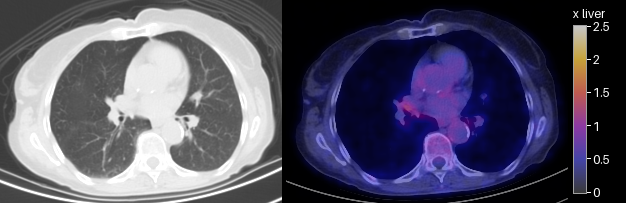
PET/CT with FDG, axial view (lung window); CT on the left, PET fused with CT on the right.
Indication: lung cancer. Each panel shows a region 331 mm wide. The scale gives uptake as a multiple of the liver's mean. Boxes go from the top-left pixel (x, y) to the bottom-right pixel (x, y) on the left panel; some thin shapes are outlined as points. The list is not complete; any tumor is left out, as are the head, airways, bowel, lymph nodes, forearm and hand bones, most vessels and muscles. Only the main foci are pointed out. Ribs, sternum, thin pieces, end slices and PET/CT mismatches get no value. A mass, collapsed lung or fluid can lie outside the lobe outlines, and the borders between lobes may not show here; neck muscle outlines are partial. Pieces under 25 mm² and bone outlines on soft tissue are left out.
Chest.
Left lower lobe, (169, 117) to (241, 171), mean uptake 0.2 times the liver's. Right lower lobe, (59, 117) to (150, 177), mean uptake 0.3 times the liver's. The right middle lobe is at (77, 68) to (126, 119), mean uptake 0.3 times the liver's. Left upper lobe, (153, 31) to (241, 122), mean uptake 0.2 times the liver's. Right upper lobe, outline (143, 36) (148, 39) (136, 51) (126, 68) (98, 68) (85, 79) (77, 91) (76, 104) (85, 117) (94, 121) (78, 128) (59, 145) (50, 127) (50, 103) (63, 70) (91, 42) (120, 41), mean uptake 0.2 times the liver's. Left atrium (141, 94) to (174, 115): mean uptake 0.7 times the liver's. Right atrium: (126, 64) to (133, 80). The aorta is at (134, 64) to (163, 91) and (162, 120) to (183, 144), mean uptake 0.7 times the liver's. Junction of the right ventricular outflow tract and the main pulmonary artery, (151, 48) to (180, 78), mean uptake 0.6 times the liver's. Pulmonary artery: (191, 120) to (196, 124). The left deep back muscles are at (158, 173) to (189, 186), mean uptake 0.4 times the liver's. The right deep back muscles are at (126, 175) to (151, 188), mean uptake 0.4 times the liver's. The left scapula is at (249, 117) to (259, 137). Right scapula: (30, 134) to (59, 165). The sternum is at (124, 25) to (150, 37). Vertebrae (parts of two levels) (137, 133) to (167, 170) and (148, 172) to (158, 181): mean uptake 0.8 times the liver's. Right ribs: (45, 85) to (53, 105) and (44, 118) to (49, 136) and (54, 145) to (64, 162) and (110, 156) to (138, 182) and (77, 173) to (92, 184). Left ribs: (217, 50) to (235, 75) and (240, 94) to (246, 109) and (240, 123) to (246, 143) and (167, 156) to (196, 175) and (215, 161) to (231, 175).